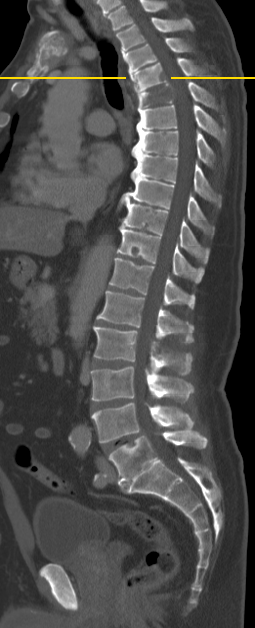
The yellow line on this side view shows where the following axial slice lies.
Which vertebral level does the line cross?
The slice is at T4.
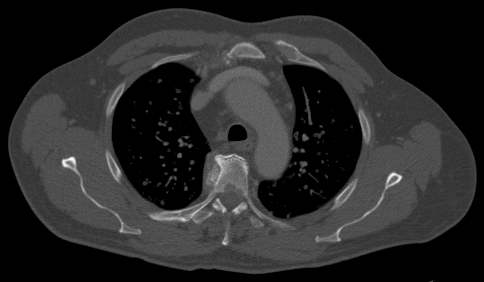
Transverse CT slice, bone window.
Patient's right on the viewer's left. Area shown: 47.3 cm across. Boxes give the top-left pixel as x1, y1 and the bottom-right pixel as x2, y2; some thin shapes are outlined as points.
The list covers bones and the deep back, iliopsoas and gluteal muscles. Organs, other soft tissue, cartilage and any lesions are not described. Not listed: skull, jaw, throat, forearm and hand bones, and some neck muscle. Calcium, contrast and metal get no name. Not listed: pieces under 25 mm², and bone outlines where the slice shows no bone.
T4 vertebra at x1=215 y1=155 x2=247 y2=195 and x1=222 y1=232 x2=227 y2=244. The part of T5 is at x1=193 y1=210 x2=211 y2=223 and x1=213 y1=199 x2=224 y2=212 and x1=233 y1=202 x2=246 y2=212 and x1=251 y1=218 x2=263 y2=226. Left 2nd rib at x1=287 y1=44 x2=325 y2=70. The left 3rd rib is at x1=358 y1=110 x2=370 y2=143. The left 4th rib is at x1=332 y1=179 x2=357 y2=209. Left 5th rib: x1=249 y1=199 x2=263 y2=217 and x1=272 y1=221 x2=285 y2=225. Right 2nd rib: x1=152 y1=54 x2=191 y2=67. The right 3rd rib is at x1=106 y1=84 x2=123 y2=115. The right 4th rib is at x1=106 y1=150 x2=120 y2=181. Right 5th rib at outline 211,192 211,200 186,221 155,220 149,215 192,207 202,202. The sternum is at x1=226 y1=42 x2=264 y2=61. The left scapula is at outline 391,172 401,175 401,179 385,191 382,200 372,211 343,227 339,232 339,240 316,240 316,236 330,235 372,208 380,198 387,176. The right scapula is at outline 70,156 76,159 86,192 99,204 115,212 127,225 139,229 139,233 120,231 116,216 86,196 77,174 61,163. Left deep back muscles at x1=232 y1=219 x2=266 y2=243. The right deep back muscles are at x1=190 y1=216 x2=222 y2=241.